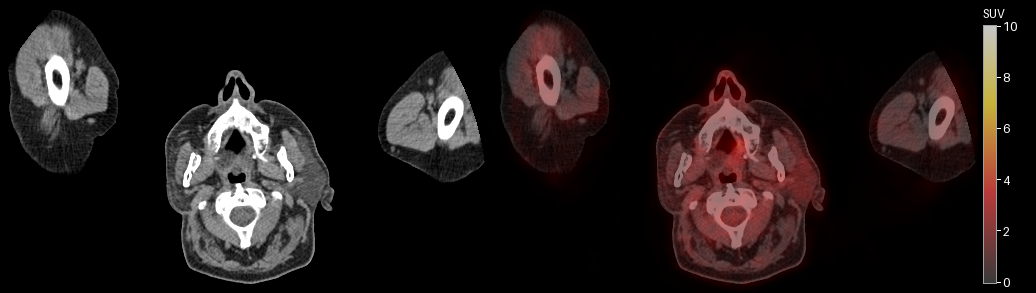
FDG PET/CT, axial slice; CT on the left, PET fused with CT on the right.
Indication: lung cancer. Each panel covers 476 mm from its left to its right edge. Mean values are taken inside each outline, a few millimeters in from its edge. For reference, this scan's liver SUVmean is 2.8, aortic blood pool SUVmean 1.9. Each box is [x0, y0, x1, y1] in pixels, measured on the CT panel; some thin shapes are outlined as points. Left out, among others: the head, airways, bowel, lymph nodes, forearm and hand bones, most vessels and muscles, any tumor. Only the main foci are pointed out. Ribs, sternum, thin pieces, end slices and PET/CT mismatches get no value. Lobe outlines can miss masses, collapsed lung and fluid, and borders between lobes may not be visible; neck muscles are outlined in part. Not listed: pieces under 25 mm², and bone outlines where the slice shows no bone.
Level of the upper cervical spine.
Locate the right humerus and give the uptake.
At [46, 56, 69, 106]; SUVmean 1.4.
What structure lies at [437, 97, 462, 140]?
Left humerus, SUVmean 1.2.
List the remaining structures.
Cervical vertebrae (parts of two levels): [236, 185, 242, 190] and [247, 189, 265, 207] and [216, 192, 229, 213] and [272, 192, 282, 199] and outline 236,192 243,192 255,206 233,205 228,214 228,219 239,228 245,228 254,221 249,245 243,248 238,232 224,219 230,198 and [199, 201, 205, 208]; SUVmean 1.6